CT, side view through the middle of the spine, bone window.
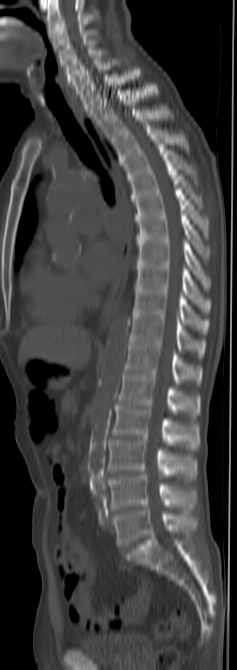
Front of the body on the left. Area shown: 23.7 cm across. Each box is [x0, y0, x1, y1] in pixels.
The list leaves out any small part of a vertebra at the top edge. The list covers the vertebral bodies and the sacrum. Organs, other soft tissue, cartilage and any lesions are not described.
The vertebral bodies shown are:
- C2: [47, 0, 65, 34] (cut by the top edge)
- C3: [53, 30, 68, 45]
- C4: [59, 48, 75, 61]
- C5: [67, 63, 83, 76]
- C6: [75, 74, 91, 91]
- C7: [82, 89, 100, 109]
- T1: [93, 103, 113, 120]
- T2: [104, 120, 126, 139]
- T3: [114, 135, 136, 156]
- T4: [124, 154, 148, 176]
- T5: [131, 174, 157, 194]
- T6: [136, 195, 163, 216]
- T7: [140, 218, 168, 239]
- T8: [138, 240, 169, 264]
- T9: [137, 270, 168, 289]
- T10: [135, 290, 167, 314]
- T11: [131, 318, 163, 344]
- T12: [126, 345, 157, 371]
- L1: [121, 375, 154, 404]
- L2: [114, 405, 149, 434]
- L3: [109, 440, 145, 469]
- L4: [110, 475, 147, 509]
- L5: [114, 510, 152, 544]
- Sacrum and coccyx: [127, 535, 215, 639]